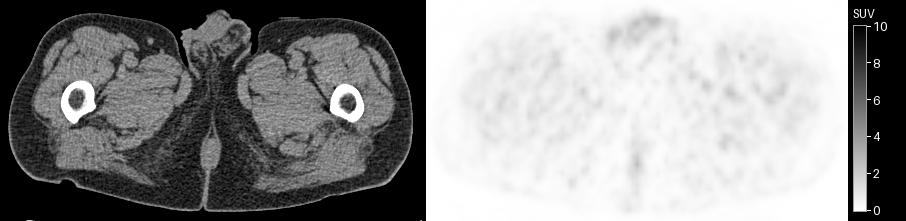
18F-FDG PET/CT, transverse slice; CT on the left, PET in inverted gray scale on the right.
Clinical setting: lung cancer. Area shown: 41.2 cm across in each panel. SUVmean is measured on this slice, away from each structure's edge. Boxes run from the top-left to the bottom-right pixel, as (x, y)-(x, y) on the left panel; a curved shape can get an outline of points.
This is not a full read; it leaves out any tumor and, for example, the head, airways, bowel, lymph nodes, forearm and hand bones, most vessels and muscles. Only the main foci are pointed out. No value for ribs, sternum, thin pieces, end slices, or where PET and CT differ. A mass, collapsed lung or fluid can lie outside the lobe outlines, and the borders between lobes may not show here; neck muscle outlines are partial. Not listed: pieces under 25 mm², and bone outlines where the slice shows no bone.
Level of the upper thighs, below the pelvic bones.
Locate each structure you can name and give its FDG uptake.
Left gluteus maximus, (272, 131)-(363, 184), SUVmean 0.5. Right gluteus maximus, (55, 130)-(125, 169), SUVmean 0.5. The left femur is at (330, 84)-(363, 122), SUVmean 1.1. Right femur (61, 80)-(95, 122): SUVmean 1.0.